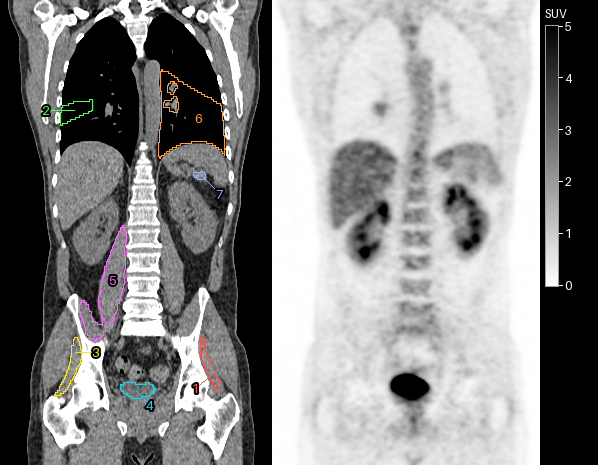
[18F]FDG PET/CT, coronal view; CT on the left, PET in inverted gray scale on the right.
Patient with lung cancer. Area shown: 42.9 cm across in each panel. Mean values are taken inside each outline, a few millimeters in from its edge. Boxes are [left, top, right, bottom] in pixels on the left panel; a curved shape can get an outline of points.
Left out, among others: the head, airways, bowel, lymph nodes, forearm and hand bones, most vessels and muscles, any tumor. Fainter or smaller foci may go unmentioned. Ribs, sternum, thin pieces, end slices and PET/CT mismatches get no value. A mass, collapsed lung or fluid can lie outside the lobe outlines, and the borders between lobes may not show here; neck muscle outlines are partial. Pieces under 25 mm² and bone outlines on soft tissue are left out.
The plane lies in the back part of the trunk.
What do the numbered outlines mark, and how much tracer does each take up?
1: left gluteus minimus, SUVmean 0.6
2: right middle lobe, SUVmean 0.4, well below the liver
3: right gluteus minimus, SUVmean 0.6
4: urinary bladder, peak above SUV 5, the top of the scale
5: right iliopsoas, SUVmean 0.7
6: left lower lobe, SUVmean 0.6, well below the liver
7: pancreas
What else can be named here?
Right adrenal gland: [118, 174, 121, 183]
Left kidney: [168, 182, 216, 252]; SUVmean 3.6, above the liver
Right kidney: [73, 199, 117, 263]; SUVmean 3.7, above the liver
Liver: [56, 141, 122, 230]; SUVmean 2.9
Right lower lobe: [60, 75, 138, 164]; SUVmean 0.6, well below the liver
Left upper lobe: [145, 13, 220, 102]; SUVmean 0.4, well below the liver
Right upper lobe: [62, 19, 135, 104]; SUVmean 0.5, well below the liver
Spleen: [164, 144, 227, 185]; SUVmean 2.1, below the liver
Aorta: [143, 60, 160, 149]; SUVmean 2.0, below the liver
Left gluteus medius: [203, 302, 236, 389]; SUVmean 0.6
Right gluteus medius: [40, 309, 72, 398]; SUVmean 0.6
Left psoas: [159, 217, 182, 308]; SUVmean 0.6
Left iliopsoas: [179, 302, 197, 333]; SUVmean 0.8
Left ilium and acetabulum: [175, 287, 208, 411]; SUVmean 0.9
Left inferior pubic (ischiopubic) ramus: [158, 422, 167, 436]
Right ilium and acetabulum: outline 71,294 76,294 79,320 84,333 94,343 98,341 103,343 100,366 108,401 107,410 103,406 98,408 96,406 102,398 100,393 98,395 96,390 88,383 76,383 74,380 82,361 82,343 73,313 67,305 67,300; SUVmean 0.8
Right inferior pubic (ischiopubic) ramus: [118, 422, 126, 434]
Sacrum: [120, 319, 164, 335] and [171, 336, 177, 344]; SUVmean 2.1
Left clavicle: [183, 6, 193, 16]; SUVmean 0.8
Right clavicle: [73, 7, 87, 18]; SUVmean 0.7
Left femur: [184, 381, 238, 460]; SUVmean 0.6
Right femur: [43, 381, 99, 447]; SUVmean 0.6
Left humerus: [214, 0, 237, 14]; SUVmean 0.4
Right humerus: [34, 0, 54, 21]; SUVmean 0.4
Left scapula: outline 199,9 202,9 208,15 212,9 215,9 220,15 231,15 232,17 229,38 236,54 239,71 238,87 241,94 241,113 239,117 236,111 230,62 223,39 208,18 205,21 198,20 197,11; SUVmean 0.9
Right scapula: outline 56,13 61,13 62,15 74,13 75,23 73,25 64,25 53,45 45,94 47,123 44,123 41,107 44,96 44,73 48,39 41,24 52,19; SUVmean 0.9
Vertebrae (parts of 12 levels): [118, 0, 129, 5] and [139, 0, 146, 3] and outline 153,0 160,0 159,5 143,13 146,17 145,20 125,21 125,15 120,10 114,10 109,6 124,6 127,4 129,12 134,17 138,17 142,12 141,4 146,4 and [127, 22, 146, 38] and [132, 37, 145, 53] and [140, 146, 146, 149] and [137, 154, 149, 162] and [134, 165, 152, 181] and [131, 186, 155, 201] and [128, 206, 158, 224] and [126, 229, 161, 246] and [127, 253, 159, 273] and [127, 276, 159, 297] and [122, 298, 162, 318]; SUVmean 2.1
Right ribs: [95, 7, 112, 20] and [121, 21, 124, 25] and [75, 34, 83, 42] and [63, 62, 68, 72] and [59, 82, 62, 91] and [57, 97, 61, 106] and [55, 112, 59, 123] and [56, 131, 60, 141] and [56, 150, 58, 162] and [53, 174, 56, 185] and [53, 204, 56, 216] and [61, 240, 64, 246]
Left ribs: [159, 2, 167, 10] and [147, 17, 150, 23] and [184, 24, 194, 35] and [206, 51, 211, 61] and [217, 75, 221, 87] and [221, 94, 225, 104] and [223, 111, 227, 119] and [225, 127, 229, 140] and [226, 146, 229, 158] and [228, 171, 232, 181] and [228, 202, 231, 213] and [218, 236, 221, 245]
On PET there is increased uptake at [118, 373, 155, 400], in or next to the urinary bladder (peak above SUV 5, the top of the scale). Increased uptake in or close to the left kidney lies at [175, 189, 183, 203], [190, 232, 206, 248] and [199, 219, 206, 226]; brightest of these: peak above SUV 5, the top of the scale. On PET there is increased uptake at [86, 234, 92, 239], [87, 246, 103, 258] and [106, 202, 114, 216], in or next to the right kidney (brightest of these: peak above SUV 5, the top of the scale).